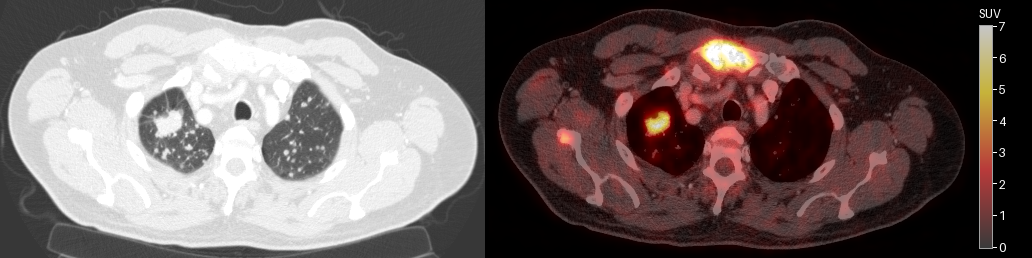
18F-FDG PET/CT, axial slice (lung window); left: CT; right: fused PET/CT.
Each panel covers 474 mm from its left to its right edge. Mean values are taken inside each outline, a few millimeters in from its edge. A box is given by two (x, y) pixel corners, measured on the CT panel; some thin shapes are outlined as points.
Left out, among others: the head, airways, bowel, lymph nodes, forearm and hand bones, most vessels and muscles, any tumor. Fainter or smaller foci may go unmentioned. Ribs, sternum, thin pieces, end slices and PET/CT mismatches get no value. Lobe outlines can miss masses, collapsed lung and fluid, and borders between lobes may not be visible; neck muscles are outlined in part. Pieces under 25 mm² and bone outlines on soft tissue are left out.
Chest.
The left upper lobe is at (261, 79)-(343, 180), SUVmean 0.6. Right upper lobe, (139, 88)-(214, 172), SUVmean 0.7. Left deep back muscles, (238, 183)-(271, 211), SUVmean 0.8. The right deep back muscles are at (193, 178)-(226, 209), SUVmean 0.9. The left clavicle is at (261, 68)-(270, 74). Right clavicle: (203, 64)-(219, 80). The left scapula is at outline (384, 152) (396, 152) (397, 162) (387, 165) (380, 179) (360, 198) (362, 216) (349, 216) (349, 198) (343, 195) (329, 197) (312, 215) (309, 214) (314, 204) (330, 193) (345, 192) (349, 197) (360, 192) (377, 176), SUVmean 1.0. Right scapula outline (73, 128) (91, 135) (93, 157) (107, 174) (114, 178) (122, 172) (141, 185) (149, 199) (147, 206) (132, 183) (121, 177) (112, 186) (113, 203) (98, 200) (106, 190) (104, 180) (89, 163) (84, 148) (71, 141) (68, 132): SUVmean 2.1. The sternum is at (210, 40)-(275, 71). The vertebrae (parts of two levels) are at (222, 128)-(253, 143) and outline (225, 146) (249, 149) (250, 171) (255, 174) (255, 179) (238, 187) (229, 213) (224, 211) (228, 187) (215, 171) (223, 169) (231, 177) (240, 177) (248, 171) (244, 161) (237, 156) (230, 157) (221, 165). The right ribs are at (163, 69)-(189, 88) and (126, 93)-(143, 114) and (127, 141)-(148, 169) and (216, 144)-(220, 152). The left ribs are at (282, 55)-(309, 80) and (341, 106)-(353, 128) and (255, 147)-(259, 160) and (323, 161)-(345, 182).
There is a focus of increased uptake in the sternum (peak above SUV 7, the top of the scale), at (212, 39)-(263, 71). There is a focus of increased uptake in the right lung field, in or next to the right upper lobe (peak above SUV 7, the top of the scale), at (157, 111)-(180, 133).